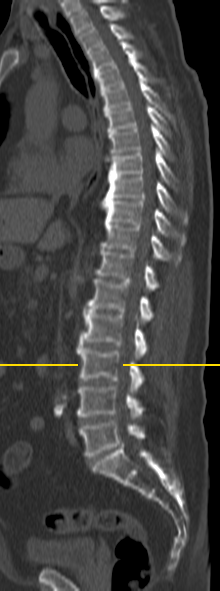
Sagittal CT along the spine; the yellow line, broken over the vertebra, marks the level of the next picture.
The slice is at L3.
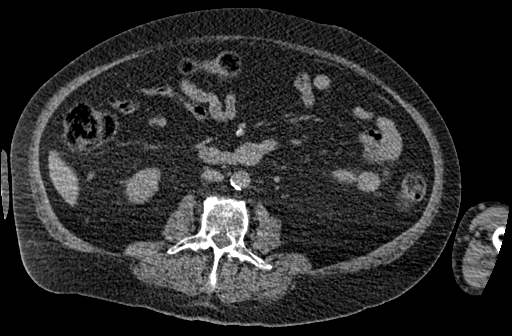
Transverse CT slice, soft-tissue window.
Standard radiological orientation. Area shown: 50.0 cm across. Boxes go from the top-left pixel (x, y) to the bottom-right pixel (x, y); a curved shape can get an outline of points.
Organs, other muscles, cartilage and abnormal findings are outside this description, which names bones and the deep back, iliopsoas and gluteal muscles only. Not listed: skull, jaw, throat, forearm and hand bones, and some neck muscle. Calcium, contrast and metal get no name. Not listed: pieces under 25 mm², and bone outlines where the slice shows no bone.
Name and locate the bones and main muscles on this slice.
[{"structure": "L3", "location": "outline (215, 198) (243, 202) (247, 216) (243, 246) (270, 268) (261, 268) (247, 258) (241, 260) (224, 251) (217, 259) (212, 283) (215, 253) (211, 246) (196, 249) (186, 246) (176, 252) (167, 252) (184, 238) (200, 232) (204, 205)"}, {"structure": "left paraspinal muscles", "location": "(220, 263) to (287, 302)"}, {"structure": "right paraspinal muscles", "location": "(140, 252) to (210, 292)"}, {"structure": "left psoas muscle", "location": "(252, 206) to (279, 251)"}, {"structure": "right psoas muscle", "location": "(164, 198) to (193, 238)"}]